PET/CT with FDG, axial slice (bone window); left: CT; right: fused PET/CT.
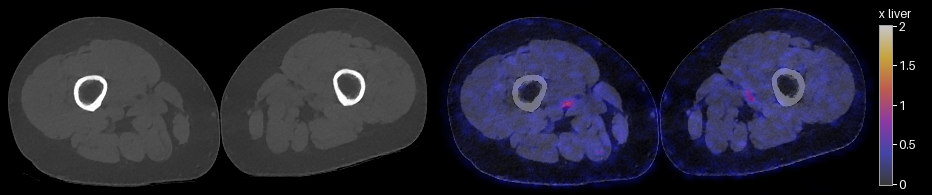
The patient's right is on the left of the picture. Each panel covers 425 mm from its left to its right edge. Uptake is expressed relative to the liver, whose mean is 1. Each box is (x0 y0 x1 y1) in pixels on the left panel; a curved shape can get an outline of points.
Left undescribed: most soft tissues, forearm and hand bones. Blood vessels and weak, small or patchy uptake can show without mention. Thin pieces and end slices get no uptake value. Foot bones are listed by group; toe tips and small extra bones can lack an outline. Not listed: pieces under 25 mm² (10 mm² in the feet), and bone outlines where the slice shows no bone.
The slice passes through the thighs.
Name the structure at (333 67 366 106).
Left femur, mean uptake 0.1 times the liver's.
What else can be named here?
Right femur: (72 73 108 110); mean uptake 0.1 times the liver's